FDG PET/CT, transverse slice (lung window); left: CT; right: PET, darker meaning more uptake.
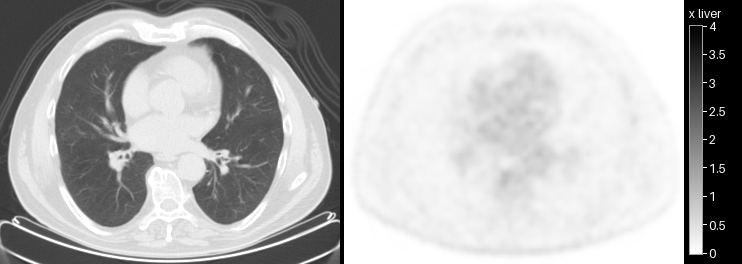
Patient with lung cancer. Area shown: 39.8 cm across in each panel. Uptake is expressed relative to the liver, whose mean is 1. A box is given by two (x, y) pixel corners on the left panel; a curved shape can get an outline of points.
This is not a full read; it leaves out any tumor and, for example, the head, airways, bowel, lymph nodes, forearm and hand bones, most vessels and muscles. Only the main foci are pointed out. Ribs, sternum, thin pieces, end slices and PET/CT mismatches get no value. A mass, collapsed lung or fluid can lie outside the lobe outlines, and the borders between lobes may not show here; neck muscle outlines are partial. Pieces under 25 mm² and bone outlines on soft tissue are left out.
Chest.
[{"structure": "left lower lobe", "location": "(192, 118)-(283, 224)", "uptake": "mean uptake 0.2 times the liver's"}, {"structure": "right lower lobe", "location": "(59, 142)-(153, 227)", "uptake": "mean uptake 0.2 times the liver's"}, {"structure": "right middle lobe", "location": "(55, 38)-(164, 154)", "uptake": "mean uptake 0.2 times the liver's"}, {"structure": "left upper lobe", "location": "(189, 37)-(281, 144)", "uptake": "mean uptake 0.2 times the liver's"}, {"structure": "myocardium", "location": "(190, 87)-(201, 94)"}, {"structure": "left atrium", "location": "(135, 115)-(197, 151)", "uptake": "mean uptake 0.7 times the liver's"}, {"structure": "right atrium", "location": "(122, 70)-(147, 115)", "uptake": "mean uptake 0.6 times the liver's"}, {"structure": "right ventricle", "location": "(159, 56)-(204, 93)", "uptake": "mean uptake 0.6 times the liver's"}, {"structure": "aorta", "location": "(148, 81)-(181, 112) and (178, 154)-(205, 180)", "uptake": "mean uptake 0.7 times the liver's"}, {"structure": "left deep back muscles", "location": "(174, 221)-(207, 238)", "uptake": "mean uptake 0.2 times the liver's"}, {"structure": "right deep back muscles", "location": "(135, 222)-(164, 241)", "uptake": "mean uptake 0.2 times the liver's"}, {"structure": "left scapula", "location": "(292, 173)-(305, 188)"}, {"structure": "sternum", "location": "(146, 26)-(179, 41)"}, {"structure": "vertebrae (parts of two levels)", "location": "(139, 168)-(196, 228) and (167, 224)-(171, 240)", "uptake": "mean uptake 0.7 times the liver's"}, {"structure": "right ribs", "location": "(59, 57)-(71, 79) and (47, 101)-(54, 118) and (50, 137)-(56, 156) and outline (62, 188) (76, 208) (94, 227) (109, 233) (100, 234) (88, 228) (65, 201) (60, 189)"}, {"structure": "left ribs", "location": "(274, 79)-(284, 101) and (284, 116)-(290, 134) and (278, 152)-(286, 174) and outline (264, 202) (265, 205) (263, 209) (251, 223) (244, 228) (232, 230) (239, 226)"}]